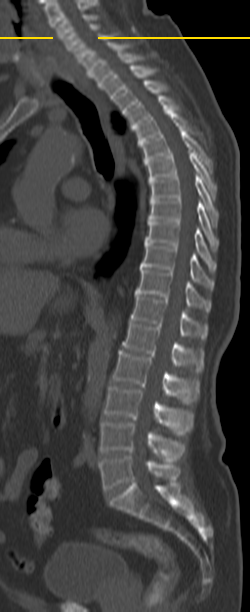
The yellow line on this side view shows where the following axial slice lies.
The line crosses the C4 vertebral body.
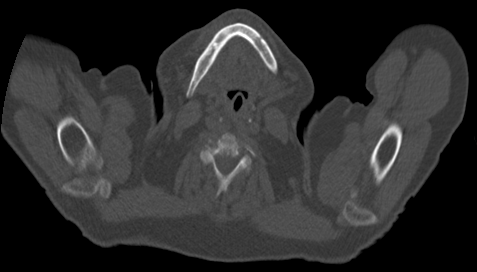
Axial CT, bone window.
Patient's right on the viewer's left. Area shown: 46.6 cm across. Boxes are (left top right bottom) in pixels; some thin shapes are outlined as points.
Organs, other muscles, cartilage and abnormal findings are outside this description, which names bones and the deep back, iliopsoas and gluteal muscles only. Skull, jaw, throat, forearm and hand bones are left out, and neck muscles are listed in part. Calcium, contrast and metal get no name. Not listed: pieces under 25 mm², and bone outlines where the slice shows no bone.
Part of C3 at (221 133 234 138). C4: (201 138 237 155) and (244 144 254 155). The part of C5 is at outline 201,153 210,153 217,170 224,176 246,154 251,159 250,169 244,167 235,173 227,189 221,190 217,195 220,181 214,164 204,163. Left clavicle: (339 212 346 219). The right clavicle is at (97 178 111 197). Left humerus at (369 121 402 186) and (351 189 358 201). The right humerus is at (57 116 102 175). The left scapula is at (345 201 376 225). Right scapula: (63 171 100 196). The left paraspinal muscles (part) are at (232 188 250 212).